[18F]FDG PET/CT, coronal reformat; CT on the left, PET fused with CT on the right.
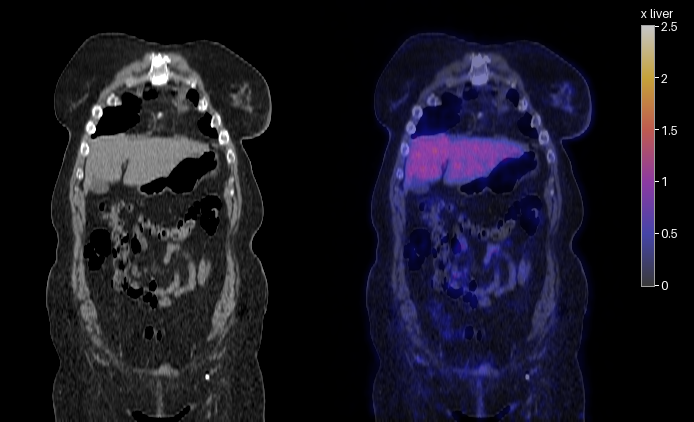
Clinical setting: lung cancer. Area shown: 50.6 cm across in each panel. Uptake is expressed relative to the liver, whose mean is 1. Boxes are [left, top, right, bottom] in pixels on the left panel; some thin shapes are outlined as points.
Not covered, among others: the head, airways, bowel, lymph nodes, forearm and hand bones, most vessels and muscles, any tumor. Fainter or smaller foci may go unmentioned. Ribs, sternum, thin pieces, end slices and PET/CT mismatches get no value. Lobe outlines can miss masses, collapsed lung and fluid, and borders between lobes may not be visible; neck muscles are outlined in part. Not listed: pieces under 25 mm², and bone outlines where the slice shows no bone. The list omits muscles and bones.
The plane lies in the front part of the trunk.
Anatomy and uptake:
- Gallbladder: [91, 178, 108, 193]; mean uptake 0.4 times the liver's
- Liver: [83, 134, 206, 193]; mean uptake on this slice 0.9 times the whole liver's mean
- Right middle lobe: [96, 97, 138, 133]; mean uptake 0.2 times the liver's
- Left upper lobe: [199, 116, 215, 137] and [188, 91, 195, 102]
- Stomach: [138, 150, 217, 196]; mean uptake 0.2 times the liver's